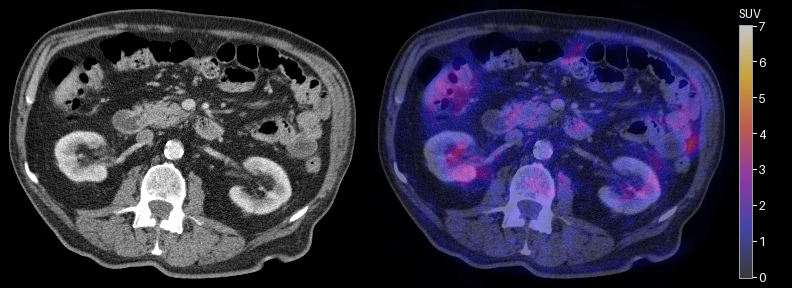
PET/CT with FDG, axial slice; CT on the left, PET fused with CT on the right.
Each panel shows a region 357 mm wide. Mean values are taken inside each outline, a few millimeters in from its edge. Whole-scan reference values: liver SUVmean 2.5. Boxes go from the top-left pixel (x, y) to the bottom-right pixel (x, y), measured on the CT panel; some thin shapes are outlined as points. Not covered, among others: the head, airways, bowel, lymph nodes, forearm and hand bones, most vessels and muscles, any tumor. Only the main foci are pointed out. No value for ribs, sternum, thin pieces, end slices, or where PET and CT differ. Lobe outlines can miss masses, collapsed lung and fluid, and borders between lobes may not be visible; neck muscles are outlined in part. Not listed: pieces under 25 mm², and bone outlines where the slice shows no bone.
The slice passes through the abdomen.
The left kidney is at (229, 156) to (291, 214), mean SUV 1.6, below the liver. Right kidney, (55, 131) to (106, 181), mean SUV 1.6, below the liver. Pancreas, (143, 101) to (188, 126), mean SUV 1.6, below the liver. The aorta is at (164, 139) to (183, 158), mean SUV 1.3, below the liver. The IVC is at (136, 128) to (152, 144). Left paraspinal muscles (164, 225) to (239, 264): mean SUV 0.7. The right paraspinal muscles are at (79, 216) to (149, 254), mean SUV 0.7. The left psoas muscle is at (189, 174) to (202, 212), mean SUV 1.4. The right psoas muscle is at (116, 170) to (135, 204), mean SUV 1.1. Vertebrae (parts of two levels), (116, 164) to (185, 232) and (141, 216) to (154, 226) and (161, 219) to (172, 230) and (153, 244) to (160, 254), mean SUV 1.7. Right rib at (26, 162) to (35, 181). The left rib is at (290, 205) to (308, 220).